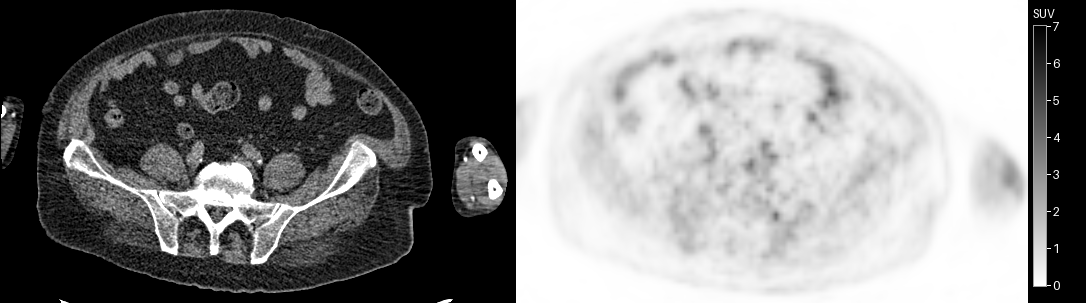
FDG PET/CT, axial slice; left: CT; right: PET, darker meaning more uptake.
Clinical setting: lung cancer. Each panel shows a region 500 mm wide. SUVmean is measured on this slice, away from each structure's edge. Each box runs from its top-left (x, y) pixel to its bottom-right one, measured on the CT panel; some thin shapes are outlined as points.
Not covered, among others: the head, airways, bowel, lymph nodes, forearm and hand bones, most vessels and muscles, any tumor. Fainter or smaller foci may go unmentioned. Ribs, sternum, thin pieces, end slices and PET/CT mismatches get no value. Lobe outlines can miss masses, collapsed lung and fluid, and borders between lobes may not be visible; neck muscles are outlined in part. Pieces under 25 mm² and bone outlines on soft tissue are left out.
Pelvic level.
Structures:
- Left iliac artery: (243, 144) to (262, 164)
- Right iliac artery: (192, 141) to (203, 154)
- Left iliac vein: (234, 155) to (254, 171)
- Right iliac vein: (186, 153) to (199, 169)
- Left paraspinal muscles: (221, 230) to (247, 261); mean SUV 0.8
- Right paraspinal muscles: (181, 226) to (207, 257); mean SUV 0.9
- Left gluteus maximus: (280, 239) to (337, 265); mean SUV 0.9
- Right gluteus maximus: (101, 224) to (151, 249); mean SUV 0.4
- Left gluteus medius: (284, 179) to (373, 241); mean SUV 1.0
- Right gluteus medius: (67, 172) to (151, 226); mean SUV 1.0
- Left iliacus muscle: outline (343, 144) (348, 147) (347, 160) (327, 188) (302, 200) (284, 198) (307, 181) (315, 170) (327, 164); mean SUV 0.9
- Left psoas muscle: (264, 153) to (302, 188); mean SUV 0.8
- Right iliopsoas muscle: (103, 145) to (183, 188); mean SUV 1.1
- Left iliac bone: outline (355, 141) (367, 145) (373, 152) (373, 166) (345, 191) (298, 211) (283, 227) (268, 257) (262, 263) (252, 263) (255, 230) (268, 222) (281, 204) (302, 205) (327, 189) (345, 166); mean SUV 1.7
- Right iliac bone: outline (74, 138) (83, 139) (100, 166) (115, 178) (137, 189) (156, 190) (160, 203) (177, 219) (176, 254) (161, 249) (154, 216) (139, 195) (67, 166) (64, 150); mean SUV 1.4
- Sacrum: outline (201, 182) (206, 187) (223, 187) (228, 192) (250, 193) (255, 201) (274, 202) (276, 211) (271, 217) (257, 217) (248, 225) (237, 218) (219, 233) (217, 245) (212, 245) (208, 227) (196, 214) (183, 215) (160, 198) (161, 190) (188, 192); mean SUV 1.5
- Vertebra: (200, 162) to (251, 184)